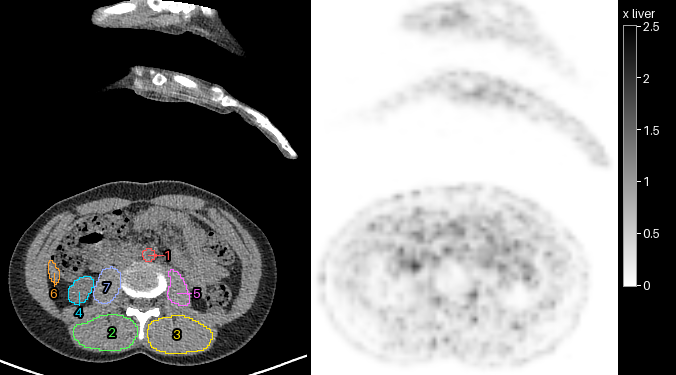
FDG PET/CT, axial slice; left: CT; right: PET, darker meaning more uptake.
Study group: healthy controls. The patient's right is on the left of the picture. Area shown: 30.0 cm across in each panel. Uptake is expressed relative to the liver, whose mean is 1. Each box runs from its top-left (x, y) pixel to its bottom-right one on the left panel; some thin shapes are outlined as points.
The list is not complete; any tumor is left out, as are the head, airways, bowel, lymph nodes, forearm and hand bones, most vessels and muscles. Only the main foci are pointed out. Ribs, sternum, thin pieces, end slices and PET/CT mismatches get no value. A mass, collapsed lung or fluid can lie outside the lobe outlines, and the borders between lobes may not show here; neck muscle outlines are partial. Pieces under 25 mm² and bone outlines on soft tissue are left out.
Abdomen.
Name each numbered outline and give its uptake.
1: aorta
2: right deep back muscles, mean uptake 0.3 times the liver's
3: left deep back muscles, mean uptake 0.3 times the liver's
4: right kidney
5: left psoas, mean uptake 0.4 times the liver's
6: liver
7: right psoas, mean uptake 0.4 times the liver's
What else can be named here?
Vertebra: (125, 277) to (166, 297) and (127, 308) to (158, 337)